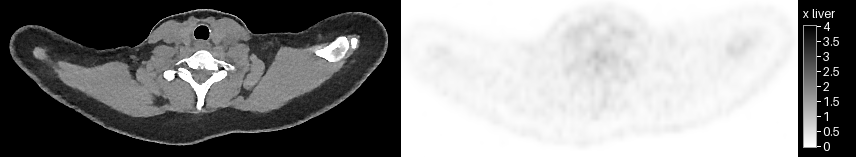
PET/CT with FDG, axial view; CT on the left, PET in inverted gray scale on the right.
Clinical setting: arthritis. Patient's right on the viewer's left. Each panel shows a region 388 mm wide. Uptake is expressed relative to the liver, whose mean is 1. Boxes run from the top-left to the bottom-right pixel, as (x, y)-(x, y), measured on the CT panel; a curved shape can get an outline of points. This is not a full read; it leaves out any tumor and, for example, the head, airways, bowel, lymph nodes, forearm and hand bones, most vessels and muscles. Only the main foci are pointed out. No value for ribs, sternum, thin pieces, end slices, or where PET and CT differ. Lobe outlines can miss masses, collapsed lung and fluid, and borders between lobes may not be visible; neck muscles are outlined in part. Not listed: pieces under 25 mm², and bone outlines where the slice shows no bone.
Lower neck.
Structures:
Left thyroid lobe: (210, 26)-(221, 42)
Right thyroid lobe: (182, 25)-(198, 43)
Left deep back muscles (part): (207, 81)-(236, 106); mean uptake 0.2 times the liver's
Right deep back muscles (part): (166, 82)-(193, 106); mean uptake 0.3 times the liver's
Left clavicle: (305, 35)-(349, 60); mean uptake 0.5 times the liver's
Left scapula: (351, 34)-(367, 51)
Vertebrae (parts of two levels): (187, 51)-(230, 70) and (164, 69)-(189, 82) and (211, 71)-(221, 76) and (204, 72)-(226, 91) and (182, 77)-(190, 82); mean uptake 0.8 times the liver's